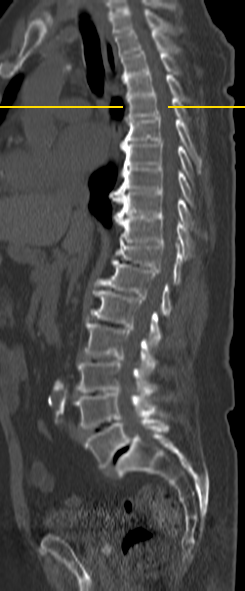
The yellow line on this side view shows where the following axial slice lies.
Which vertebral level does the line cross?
The slice is at T5.
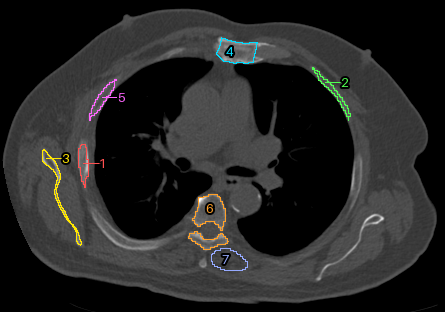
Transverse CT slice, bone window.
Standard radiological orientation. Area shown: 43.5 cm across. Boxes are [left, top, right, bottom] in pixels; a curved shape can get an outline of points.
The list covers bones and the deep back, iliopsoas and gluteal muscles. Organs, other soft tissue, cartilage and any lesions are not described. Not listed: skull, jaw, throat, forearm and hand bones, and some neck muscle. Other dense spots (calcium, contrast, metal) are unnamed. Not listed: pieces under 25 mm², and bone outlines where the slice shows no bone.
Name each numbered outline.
1: right 5th rib
2: left 4th rib
3: right scapula
4: sternum
5: right 4th rib
6: T5 vertebra
7: left deep back muscles
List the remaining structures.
Part of T4: [200, 258, 205, 267]
Left 5th rib: [349, 156, 360, 207]
Right 3rd rib: [157, 50, 174, 60]
Right 6th rib: outline 94,210 124,238 133,241 172,238 155,248 127,249 114,243 101,230 92,213
Left scapula: outline 375,213 381,215 383,219 376,224 367,225 362,230 356,246 341,260 329,265 317,279 326,264 336,261 353,246 358,239 363,221
Right deep back muscles: [161, 244, 197, 266]